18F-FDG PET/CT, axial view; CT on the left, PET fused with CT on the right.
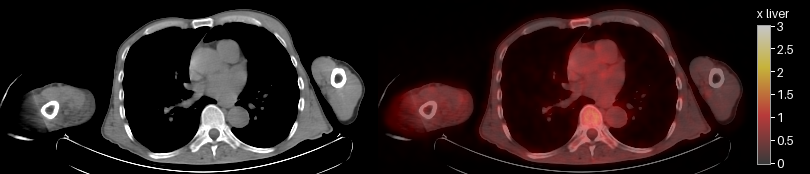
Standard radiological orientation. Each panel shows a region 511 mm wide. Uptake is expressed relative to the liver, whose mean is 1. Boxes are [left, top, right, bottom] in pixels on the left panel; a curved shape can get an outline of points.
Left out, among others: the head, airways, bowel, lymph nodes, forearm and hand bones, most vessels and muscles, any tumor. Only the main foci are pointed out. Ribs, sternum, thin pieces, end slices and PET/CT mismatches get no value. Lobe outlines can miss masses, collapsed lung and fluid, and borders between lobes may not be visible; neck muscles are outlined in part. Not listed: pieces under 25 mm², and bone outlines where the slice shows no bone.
The slice passes through the chest.
[{"structure": "lower lobe of the left lung", "location": "[232, 67, 299, 147]", "uptake": "about 0.2 x liver"}, {"structure": "lower lobe of the right lung", "location": "[124, 88, 215, 151]", "uptake": "about 0.2 x liver"}, {"structure": "middle lobe of the right lung", "location": "[123, 41, 189, 92]", "uptake": "about 0.2 x liver"}, {"structure": "upper lobe of the left lung", "location": "[204, 23, 292, 87]", "uptake": "about 0.2 x liver"}, {"structure": "upper lobe of the right lung", "location": "[140, 26, 208, 54]", "uptake": "about 0.2 x liver"}, {"structure": "left atrium", "location": "[200, 74, 239, 98]", "uptake": "about 0.7 x liver"}, {"structure": "aorta", "location": "[192, 48, 220, 73] and [228, 106, 249, 127]", "uptake": "about 0.7 x liver"}, {"structure": "pulmonary trunk", "location": "[217, 42, 238, 62]", "uptake": "about 0.7 x liver"}, {"structure": "left paraspinal muscles", "location": "[217, 144, 247, 159]", "uptake": "about 0.5 x liver"}, {"structure": "right paraspinal muscles", "location": "[185, 146, 211, 161]", "uptake": "about 0.5 x liver"}, {"structure": "left humerus", "location": "[331, 68, 345, 87]"}, {"structure": "right humerus", "location": "[41, 101, 58, 118]", "uptake": "about 0.6 x liver"}, {"structure": "sternum", "location": "[192, 18, 212, 27]"}, {"structure": "vertebrae (parts of two levels)", "location": "outline 209,105 215,106 222,113 224,121 222,131 236,147 223,139 217,140 220,132 212,127 207,133 211,141 203,143 192,151 193,144 204,133 201,115 and [211, 145, 216, 154]", "uptake": "about 1.2 x liver"}, {"structure": "right ribs", "location": "[122, 48, 127, 59] and [118, 71, 123, 81] and [119, 90, 123, 100] and [120, 107, 124, 118] and [125, 125, 132, 140] and [190, 127, 202, 147] and [150, 152, 177, 157]"}, {"structure": "left ribs", "location": "[276, 34, 285, 46] and [291, 57, 296, 66] and [298, 78, 303, 89] and [298, 99, 303, 110] and [289, 122, 296, 138] and outline 226,127 228,127 232,134 243,144 254,148 272,150 258,152 237,146 226,133"}]